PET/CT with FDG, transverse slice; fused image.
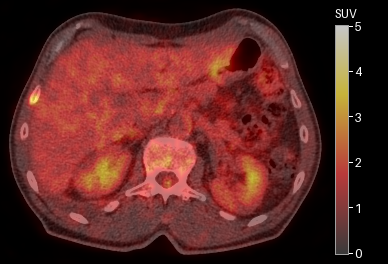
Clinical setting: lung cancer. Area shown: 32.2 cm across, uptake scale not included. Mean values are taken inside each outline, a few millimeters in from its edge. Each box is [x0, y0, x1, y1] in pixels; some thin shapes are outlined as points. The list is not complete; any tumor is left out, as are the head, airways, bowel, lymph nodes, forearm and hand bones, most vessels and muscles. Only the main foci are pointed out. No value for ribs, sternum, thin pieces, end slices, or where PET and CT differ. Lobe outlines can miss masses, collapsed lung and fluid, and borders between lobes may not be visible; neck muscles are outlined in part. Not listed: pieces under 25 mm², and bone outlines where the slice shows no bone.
Abdomen.
| Structure | Location | Uptake |
|---|---|---|
| right adrenal gland | [128, 127, 141, 134] | - |
| left kidney | [210, 155, 267, 212] | SUVmean 2.2 |
| right kidney | [74, 144, 130, 197] | SUVmean 2.3 |
| liver | [30, 37, 237, 193] | SUVmean 1.7 |
| pancreas | [182, 81, 216, 103] | SUVmean 1.5 |
| stomach | [211, 38, 264, 84] | SUVmean 1.1 |
| aorta | [170, 112, 192, 134] | SUVmean 1.4 |
| inferior vena cava | [136, 105, 161, 128] | SUVmean 1.6 |
| portal and splenic vein | [124, 93, 160, 101] | - |
| left deep back muscles | [170, 199, 233, 240] | SUVmean 0.8 |
| right deep back muscles | [96, 199, 160, 235] | SUVmean 0.7 |
| left psoas | [191, 161, 201, 183] | - |
| right psoas | [134, 159, 141, 177] | - |
| vertebra | [127, 138, 204, 200] | SUVmean 2.0 |
| right ribs | [30, 85, 39, 101] and [20, 122, 27, 137] and [27, 170, 36, 191] and [102, 201, 118, 211] and [70, 213, 86, 223] | - |
| left ribs | [290, 90, 300, 106] and [301, 125, 307, 141] and [294, 172, 303, 191] and [220, 212, 235, 219] and [248, 215, 266, 225] | - |